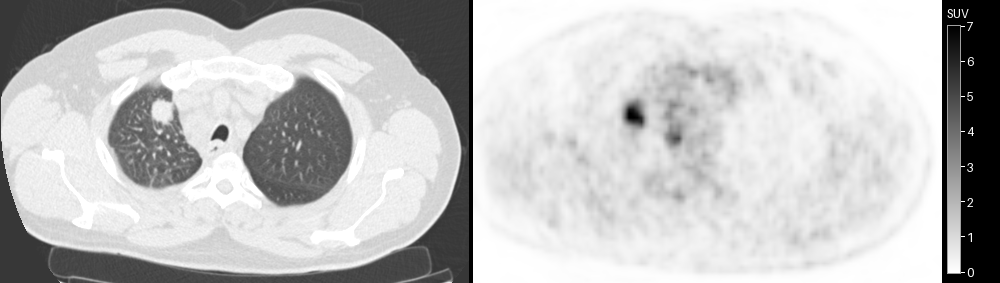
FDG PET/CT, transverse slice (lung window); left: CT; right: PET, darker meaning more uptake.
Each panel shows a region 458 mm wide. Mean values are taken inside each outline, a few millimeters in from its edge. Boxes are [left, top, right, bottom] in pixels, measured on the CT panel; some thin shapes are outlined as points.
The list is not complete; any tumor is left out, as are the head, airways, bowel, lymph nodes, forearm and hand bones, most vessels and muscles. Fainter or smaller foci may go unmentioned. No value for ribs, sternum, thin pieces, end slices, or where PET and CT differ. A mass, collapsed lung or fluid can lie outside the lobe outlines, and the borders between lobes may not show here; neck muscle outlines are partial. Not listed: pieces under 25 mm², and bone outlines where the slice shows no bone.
Thoracic level.
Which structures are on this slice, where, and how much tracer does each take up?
Left lower lobe [251, 172, 328, 207]: SUVmean about 0.6. Left upper lobe [243, 77, 351, 190]: SUVmean about 0.5. The right upper lobe is at [109, 84, 200, 187], SUVmean about 0.8. Left deep back muscles [226, 203, 260, 228]: SUVmean about 0.7. The right deep back muscles are at [181, 198, 217, 225], SUVmean about 0.9. The left scapula is at outline 394,169 403,172 385,183 381,201 355,227 356,243 349,244 336,238 313,240 316,230 339,231 356,222 379,199 383,177, SUVmean about 1.1. Right scapula outline 45,149 63,153 66,178 86,200 93,203 101,194 109,203 129,207 135,217 102,204 93,214 89,227 75,224 73,220 83,212 81,204 65,183 58,163 43,157: SUVmean about 0.9. The sternum is at [198, 56, 264, 81]. The vertebrae (parts of two levels) are at [215, 152, 242, 168] and outline 215,167 221,171 239,172 239,185 260,201 260,207 254,208 242,199 232,200 221,207 208,194 189,200 194,189 211,182, SUVmean about 1.2. Right ribs: [161, 61, 198, 90] and [111, 78, 134, 105] and outline 97,141 103,144 110,155 114,164 114,171 120,182 104,166 98,153 and [183, 169, 209, 193]. The left ribs are at [262, 66, 293, 91] and [315, 71, 344, 99] and [348, 141, 364, 182] and [242, 173, 260, 195].
There is a focus of increased uptake in the right lung field, in or next to the right upper lobe (peak over SUV 7, where the scale ends), at [151, 103, 170, 126]. Focal uptake in the chest, right of the midline, at [196, 132, 207, 143]: peak SUV 5.0 in this picture.